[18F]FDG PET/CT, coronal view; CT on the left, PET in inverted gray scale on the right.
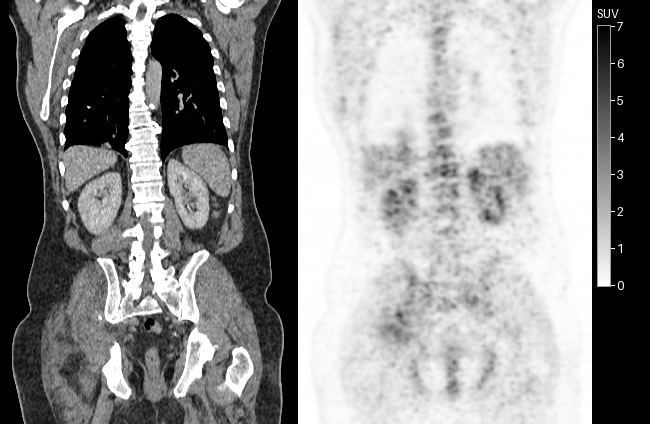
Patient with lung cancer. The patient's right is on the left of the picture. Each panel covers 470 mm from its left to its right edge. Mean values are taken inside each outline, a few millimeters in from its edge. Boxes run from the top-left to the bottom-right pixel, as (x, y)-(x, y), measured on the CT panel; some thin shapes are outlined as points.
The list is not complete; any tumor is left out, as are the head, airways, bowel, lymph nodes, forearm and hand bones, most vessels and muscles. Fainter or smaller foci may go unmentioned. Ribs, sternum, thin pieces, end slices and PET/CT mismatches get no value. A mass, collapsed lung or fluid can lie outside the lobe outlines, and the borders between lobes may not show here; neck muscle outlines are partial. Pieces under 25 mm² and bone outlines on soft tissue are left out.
The plane lies in the back part of the trunk.
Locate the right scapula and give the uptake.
Outline (79, 4) (83, 6) (81, 18) (65, 27) (56, 43) (50, 71) (48, 115) (46, 119) (42, 119) (40, 113) (48, 85) (49, 68) (57, 37) (57, 21) (63, 8) (67, 6) (70, 9) (76, 9) and (35, 0)-(40, 1); SUVmean 1.1.
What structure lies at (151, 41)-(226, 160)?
Left lower lobe, SUVmean 0.4.
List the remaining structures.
Right gluteus maximus: (43, 304)-(88, 423); SUVmean 0.7
Left humerus: (218, 0)-(243, 8); SUVmean 1.0
Liver: (63, 146)-(116, 192); SUVmean 2.1
Right clavicle: (75, 0)-(87, 5)
Vertebrae (parts of 17 levels): (129, 0)-(141, 8) and (143, 0)-(167, 8) and (117, 6)-(135, 18) and outline (148, 8) (154, 9) (154, 10) (152, 11) (151, 16) (149, 19) (149, 22) (151, 23) (150, 23) (149, 25) (148, 25) (147, 23) (135, 23) (133, 22) (133, 21) (135, 21) (136, 23) (141, 23) (143, 19) (145, 18) (145, 15) and (129, 26)-(150, 40) and (132, 41)-(148, 53) and (133, 54)-(146, 68) and (132, 68)-(144, 82) and (131, 83)-(142, 95) and (129, 98)-(147, 112) and (129, 113)-(156, 128) and (126, 128)-(160, 145) and (124, 144)-(158, 160) and (131, 163)-(160, 181) and (132, 182)-(163, 202) and (134, 203)-(162, 220) and (122, 223)-(142, 239) and (154, 227)-(160, 237) and (129, 242)-(144, 273) and (151, 242)-(167, 262) and (150, 261)-(173, 280) and (129, 263)-(142, 282); SUVmean 2.6
Right psoas: (123, 193)-(130, 224)
Sacrum: (119, 280)-(160, 320) and (153, 278)-(180, 316); SUVmean 2.3
Left kidney: (167, 159)-(208, 228); SUVmean 3.0
Right lower lobe: (65, 68)-(130, 147); SUVmean 0.4
Right deep back muscles: (121, 0)-(130, 3)
Spleen: (181, 144)-(230, 196); SUVmean 2.3
Left scapula: (215, 0)-(229, 14) and (201, 0)-(205, 1)
Left ribs: (153, 11)-(162, 16) and (188, 19)-(200, 25) and (203, 34)-(210, 40) and (211, 49)-(217, 57) and (213, 66)-(219, 74) and (218, 83)-(223, 91) and (220, 98)-(225, 108) and (223, 118)-(229, 127) and (228, 141)-(233, 151) and (232, 169)-(236, 179) and (228, 204)-(233, 211)
Left gluteus maximus: (245, 319)-(254, 340) and (231, 411)-(239, 423)
Left gluteus minimus: (210, 328)-(227, 342)
Right kidney: (77, 173)-(121, 234); SUVmean 2.7
Right hip bone: (102, 343)-(130, 399); SUVmean 1.7
Left femur: (220, 347)-(252, 395); SUVmean 0.8
Left ilium: (178, 250)-(208, 322); SUVmean 2.0
Aorta: (145, 60)-(161, 110); SUVmean 1.3
Left upper lobe: (153, 15)-(212, 70); SUVmean 0.4
Left gluteus medius: (196, 259)-(248, 344); SUVmean 0.9
Right gluteus medius: (68, 261)-(106, 320); SUVmean 1.2
Right ilium: (98, 257)-(119, 322); SUVmean 2.4
Left hip bone: (173, 328)-(214, 397); SUVmean 1.7
Right ribs: (98, 8)-(117, 18) and (126, 23)-(129, 29) and (80, 30)-(87, 40) and (72, 49)-(79, 57) and (68, 66)-(74, 74) and (63, 79)-(69, 89) and (61, 98)-(67, 106) and (60, 114)-(64, 125) and (60, 133)-(64, 143) and (59, 163)-(64, 175) and (63, 201)-(67, 209)
Right upper lobe: (74, 19)-(131, 78); SUVmean 0.4
Left psoas: (163, 197)-(181, 247); SUVmean 0.9
Increased uptake in or close to the left kidney lies at (171, 171)-(181, 183), (187, 210)-(193, 219) and (198, 191)-(204, 205); brightest of these: peak SUV 5.7 in this picture. On PET there is increased uptake at (90, 189)-(97, 196), (96, 201)-(101, 203) and (106, 186)-(112, 192), in or next to the right kidney (brightest of these: peak SUV 5.6 in this picture).
There is also increased uptake at (99, 313)-(103, 318) (peak SUV 5.1 in this picture).